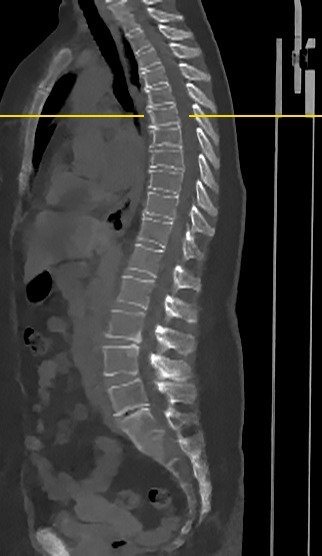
Sagittal CT along the spine; the yellow line, broken over the vertebra, marks the level of the next picture.
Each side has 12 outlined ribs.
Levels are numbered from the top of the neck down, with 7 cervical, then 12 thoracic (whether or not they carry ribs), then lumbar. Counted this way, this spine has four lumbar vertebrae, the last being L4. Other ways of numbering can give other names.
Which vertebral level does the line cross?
The line crosses the T6 vertebral body.
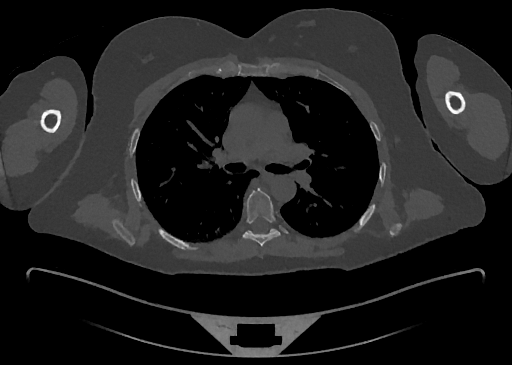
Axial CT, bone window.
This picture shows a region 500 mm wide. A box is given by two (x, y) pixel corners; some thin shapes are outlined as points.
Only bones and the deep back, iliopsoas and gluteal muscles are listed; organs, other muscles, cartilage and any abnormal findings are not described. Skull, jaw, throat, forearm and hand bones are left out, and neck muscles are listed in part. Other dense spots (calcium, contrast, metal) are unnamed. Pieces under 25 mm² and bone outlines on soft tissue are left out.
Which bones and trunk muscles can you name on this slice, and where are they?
[{"structure": "T6", "location": "(245, 189)-(275, 223) and (242, 231)-(280, 246)"}, {"structure": "left rib 3", "location": "(323, 76)-(350, 95)"}, {"structure": "left rib 4", "location": "(371, 123)-(380, 142)"}, {"structure": "left rib 5", "location": "(378, 164)-(385, 186)"}, {"structure": "left rib 6", "location": "(354, 206)-(373, 232)"}, {"structure": "right rib 4", "location": "(129, 130)-(139, 157)"}, {"structure": "right rib 5", "location": "(132, 179)-(140, 205)"}, {"structure": "right rib 6", "location": "(160, 230)-(197, 249)"}, {"structure": "sternum", "location": "(235, 64)-(270, 75)"}, {"structure": "left humerus", "location": "(445, 89)-(466, 113)"}, {"structure": "right humerus", "location": "(40, 108)-(60, 133)"}, {"structure": "left scapula", "location": "(391, 224)-(400, 233)"}, {"structure": "right scapula", "location": "(113, 220)-(134, 243)"}, {"structure": "left paraspinal muscles", "location": "(266, 238)-(302, 254)"}, {"structure": "right paraspinal muscles", "location": "(221, 240)-(257, 255)"}]